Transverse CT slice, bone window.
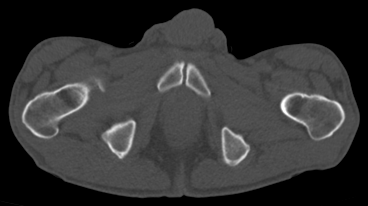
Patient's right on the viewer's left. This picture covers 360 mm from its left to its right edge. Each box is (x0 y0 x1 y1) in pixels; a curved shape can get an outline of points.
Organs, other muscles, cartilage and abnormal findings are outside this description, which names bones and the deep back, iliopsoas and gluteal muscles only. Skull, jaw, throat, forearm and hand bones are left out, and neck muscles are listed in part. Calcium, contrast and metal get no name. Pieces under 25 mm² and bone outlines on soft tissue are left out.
Pelvic level.
On this slice:
Left ischium: (220 126 249 166)
Left pubic bone: (185 61 210 102)
Right ischium: (102 120 135 159)
Right pubic bone: (157 61 184 92)
Left femur: (279 91 344 140)
Right femur: (21 74 105 139)
Left gluteus maximus: (194 140 335 186)
Right gluteus maximus: (39 138 164 188)
Left iliopsoas: (276 69 303 86)
Right iliopsoas: (59 53 93 74)